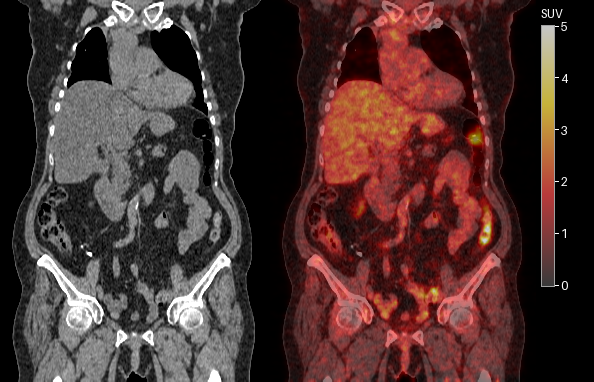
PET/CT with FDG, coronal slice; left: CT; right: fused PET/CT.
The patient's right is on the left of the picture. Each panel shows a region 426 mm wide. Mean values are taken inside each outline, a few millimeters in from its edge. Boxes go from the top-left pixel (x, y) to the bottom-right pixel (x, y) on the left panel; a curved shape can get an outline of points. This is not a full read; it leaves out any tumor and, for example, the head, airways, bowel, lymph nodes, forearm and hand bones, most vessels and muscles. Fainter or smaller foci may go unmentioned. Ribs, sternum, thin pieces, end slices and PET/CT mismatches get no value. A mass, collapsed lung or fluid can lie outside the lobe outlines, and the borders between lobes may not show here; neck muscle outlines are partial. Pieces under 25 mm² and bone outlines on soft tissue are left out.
The plane lies in the middle of the trunk.
Outlined structures:
Right kidney: (88, 200) to (93, 205)
Liver: (53, 81) to (157, 183); mean SUV 2.2
Lower lobe of the right lung: (67, 81) to (72, 85) and (104, 79) to (108, 81)
Middle lobe of the right lung: (69, 67) to (96, 81) and (104, 73) to (109, 81)
Upper lobe of the left lung: outline (171, 26) (181, 30) (189, 39) (190, 48) (196, 56) (196, 65) (201, 79) (201, 94) (203, 95) (201, 100) (206, 105) (206, 111) (194, 106) (196, 92) (193, 81) (169, 68) (157, 52) (153, 50) (152, 32) (160, 32); mean SUV 0.4, well below the liver
Upper lobe of the right lung: (71, 28) to (107, 78); mean SUV 0.4, well below the liver
Pancreas: (111, 161) to (129, 196) and (152, 144) to (165, 156); mean SUV 1.3, below the liver
Stomach with its contents: (149, 114) to (173, 136); mean SUV 2.2, similar to the liver
Heart muscle: outline (162, 71) (174, 71) (185, 77) (192, 86) (189, 100) (182, 106) (178, 108) (161, 108) (146, 93) (152, 92) (163, 103) (177, 103) (185, 96) (185, 84) (174, 76) (163, 76) (157, 81) (150, 80) (153, 75) (157, 75); mean SUV 1.0, below the liver
Right atrium: outline (113, 73) (131, 90) (137, 92) (137, 100) (132, 100) (124, 91) (111, 83) (109, 77); mean SUV 1.6, below the liver
Left ventricle: (146, 77) to (185, 102); mean SUV 1.5, below the liver
Right ventricle: (138, 92) to (157, 108); mean SUV 1.7, below the liver
Aorta: (109, 34) to (137, 83) and (127, 195) to (138, 224); mean SUV 1.7, below the liver
Left iliac artery: (168, 288) to (171, 293)
Right iliac artery: (113, 227) to (134, 246) and (97, 285) to (101, 291)
Left external iliac vein: (167, 292) to (171, 300)
Right external iliac vein: (97, 290) to (103, 299)
Portal or splenic vein: outline (105, 142) (110, 142) (110, 145) (114, 148) (116, 153) (126, 161) (126, 164) (120, 164) (114, 160) (111, 152) (106, 149) and (146, 144) to (150, 149); mean SUV 1.6, below the liver
Pulmonary artery: (135, 49) to (157, 72); mean SUV 1.5, below the liver
Left gluteus medius: (220, 268) to (232, 308); mean SUV 0.9
Right gluteus medius: (32, 279) to (46, 312); mean SUV 0.9
Left gluteus minimus: (207, 275) to (220, 312); mean SUV 0.9
Right gluteus minimus: (45, 270) to (61, 314); mean SUV 0.9
Left iliopsoas muscle: (171, 257) to (215, 295) and (193, 322) to (208, 345); mean SUV 1.0
Right iliopsoas muscle: (59, 260) to (98, 295) and (62, 331) to (77, 347); mean SUV 0.9
Left iliac bone and acetabulum: outline (221, 253) (229, 258) (228, 265) (224, 265) (215, 272) (209, 284) (201, 292) (201, 306) (199, 304) (198, 306) (187, 306) (183, 312) (182, 310) (179, 313) (174, 323) (170, 323) (167, 317) (167, 309) (172, 300) (178, 296) (187, 296) (202, 277) (210, 271) (216, 258); mean SUV 1.5
Left pubis: (141, 330) to (152, 345)
Right iliac bone and acetabulum: outline (42, 255) (47, 255) (53, 260) (56, 267) (76, 290) (86, 296) (91, 296) (97, 301) (103, 313) (99, 323) (95, 323) (90, 312) (86, 312) (83, 308) (73, 308) (68, 304) (67, 296) (57, 282) (54, 273) (46, 267) (38, 265) (37, 260); mean SUV 1.4
Right pubis: (115, 330) to (126, 345)
Left clavicle: (144, 2) to (162, 21); mean SUV 1.3
Right clavicle: (112, 0) to (132, 21); mean SUV 1.3
Left femur: (179, 307) to (202, 329) and (207, 369) to (220, 381); mean SUV 0.8
Right femur: (66, 305) to (91, 330) and (53, 375) to (61, 381); mean SUV 1.0
Sternum: (143, 21) to (146, 25)
Right ribs: (104, 17) to (115, 25) and (85, 28) to (90, 35) and (73, 43) to (75, 50) and (67, 62) to (70, 68) and (64, 79) to (66, 85) and (59, 90) to (63, 96) and (55, 103) to (58, 111) and (50, 125) to (53, 134) and (50, 154) to (52, 164)
Left ribs: (162, 19) to (171, 27) and (186, 32) to (190, 36) and (196, 52) to (199, 59) and (201, 71) to (204, 80) and (202, 90) to (206, 96) and (207, 103) to (210, 109) and (210, 116) to (214, 123) and (215, 135) to (218, 143) and (215, 159) to (218, 168)
There is also increased uptake at (214, 225) to (219, 231), (212, 238) to (217, 242), (204, 137) to (206, 141) and (162, 288) to (164, 291) (highest among them: peak above the display maximum of SUV 5), outside the named organs.